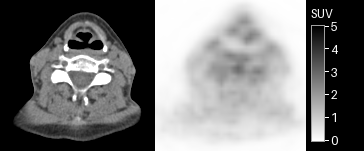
18F-FDG PET/CT, transverse slice; CT on the left, PET in inverted gray scale on the right.
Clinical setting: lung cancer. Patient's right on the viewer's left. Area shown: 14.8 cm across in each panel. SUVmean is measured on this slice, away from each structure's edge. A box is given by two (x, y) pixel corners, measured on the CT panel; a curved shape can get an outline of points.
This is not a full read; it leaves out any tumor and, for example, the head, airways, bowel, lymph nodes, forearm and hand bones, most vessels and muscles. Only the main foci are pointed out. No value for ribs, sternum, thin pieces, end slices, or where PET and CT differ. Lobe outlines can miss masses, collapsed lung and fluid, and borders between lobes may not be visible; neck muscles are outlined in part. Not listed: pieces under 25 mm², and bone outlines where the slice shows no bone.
Level of the middle cervical spine.
| Structure | Location | Uptake |
|---|---|---|
| cervical vertebrae (parts of two levels) | (60, 55)-(108, 71) and (104, 68)-(113, 71) and (52, 71)-(65, 81) and (60, 74)-(71, 84) and (91, 74)-(110, 85) | SUVmean 2.1 |